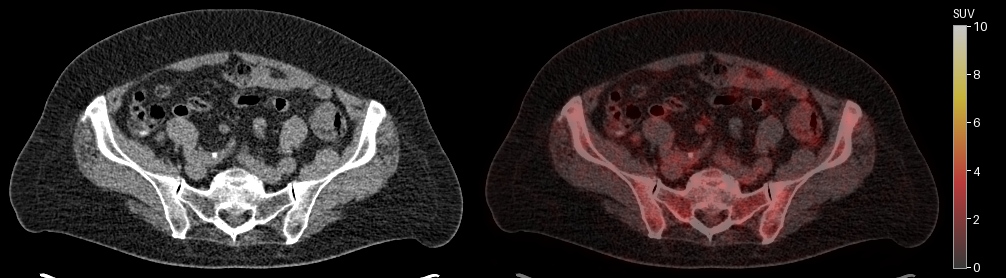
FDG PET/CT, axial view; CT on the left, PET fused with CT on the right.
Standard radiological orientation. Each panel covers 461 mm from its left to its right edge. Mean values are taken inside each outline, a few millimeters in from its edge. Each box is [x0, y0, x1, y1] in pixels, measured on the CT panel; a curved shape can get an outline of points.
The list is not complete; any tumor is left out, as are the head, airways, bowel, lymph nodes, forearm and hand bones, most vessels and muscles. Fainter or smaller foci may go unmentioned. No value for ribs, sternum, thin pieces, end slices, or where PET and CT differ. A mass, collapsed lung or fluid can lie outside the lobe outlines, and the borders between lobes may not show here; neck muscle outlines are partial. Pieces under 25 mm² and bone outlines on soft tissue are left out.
Pelvis.
The left iliac artery is at [279, 157, 295, 173]. The right iliac artery is at [184, 149, 224, 163]. Left iliac vein [253, 163, 283, 183]: SUVmean 1.3. The right iliac vein is at [185, 155, 204, 177], SUVmean 1.4. Left deep back muscles, [241, 229, 274, 248], SUVmean 0.7. Right deep back muscles [195, 226, 226, 244]: SUVmean 0.5. Left gluteus maximus at [310, 214, 340, 231]. Right gluteus maximus [125, 201, 164, 228]: SUVmean 0.5. Left gluteus medius, outline 387,135 394,141 395,163 383,185 368,196 341,205 328,216 313,217 327,186 341,175 366,166 379,153, SUVmean 0.6. Right gluteus medius, outline 81,152 98,155 140,177 157,195 161,211 153,210 137,197 99,187 88,179 78,165, SUVmean 0.6. The left iliacus is at outline 359,118 363,120 360,140 352,157 317,176 302,177 305,164 319,151 325,148 341,151 352,140, SUVmean 0.7. The left psoas is at [281, 118, 306, 150], SUVmean 0.6. Right iliacus, outline 116,131 171,161 175,170 159,173 145,167 119,147, SUVmean 0.9. The right psoas is at [167, 118, 197, 151], SUVmean 0.8. Left ilium, outline 372,101 377,101 384,109 374,135 375,153 371,159 341,171 324,184 307,215 306,227 295,242 287,244 282,229 285,215 296,199 293,184 317,180 355,156, SUVmean 1.9. Right ilium outline 101,95 118,147 147,171 178,178 175,194 189,221 183,239 173,236 155,186 129,165 105,156 98,147 95,128 85,111 88,104: SUVmean 1.8. Sacrum, [178, 178, 294, 240], SUVmean 1.8. Vertebra at [218, 169, 255, 180].